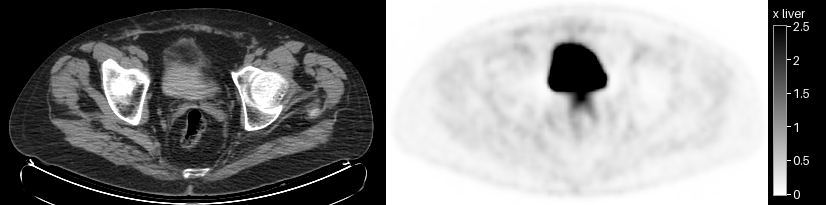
PET/CT with FDG, axial slice; left: CT; right: PET, darker meaning more uptake.
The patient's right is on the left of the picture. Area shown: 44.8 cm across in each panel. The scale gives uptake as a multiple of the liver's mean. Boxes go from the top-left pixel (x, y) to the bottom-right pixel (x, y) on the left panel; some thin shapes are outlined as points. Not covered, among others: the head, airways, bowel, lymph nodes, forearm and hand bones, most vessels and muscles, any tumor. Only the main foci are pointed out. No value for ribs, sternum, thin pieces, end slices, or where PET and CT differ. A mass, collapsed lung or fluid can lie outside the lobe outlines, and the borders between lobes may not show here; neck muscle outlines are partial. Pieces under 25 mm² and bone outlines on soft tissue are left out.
Pelvic level.
On this slice:
Bladder: (163, 68) to (204, 99); peak above the display maximum of 2.5 x liver
Left external iliac or femoral artery: (255, 48) to (263, 55)
Right external iliac or femoral artery: (129, 46) to (137, 54)
Left external iliac or femoral vein: (244, 54) to (253, 64)
Right external iliac or femoral vein: (137, 50) to (148, 60)
Left gluteus maximus: outline (322, 122) (330, 125) (330, 133) (319, 144) (265, 160) (235, 174) (217, 174) (248, 148) (300, 132); about 0.3 x liver
Right gluteus maximus: outline (66, 122) (84, 123) (112, 140) (139, 151) (166, 169) (169, 176) (155, 177) (136, 168) (112, 162) (73, 144) (62, 130) (62, 125); about 0.3 x liver
Right gluteus medius: (51, 70) to (87, 119); about 0.3 x liver
Left gluteus minimus: (296, 86) to (306, 102)
Right gluteus minimus: outline (80, 64) (87, 67) (92, 81) (108, 104) (111, 115) (101, 111) (81, 86) (77, 75); about 0.3 x liver
Left iliopsoas muscle: (256, 47) to (291, 68); about 0.3 x liver
Right iliopsoas muscle: (93, 45) to (138, 69); about 0.4 x liver
Left iliac bone and acetabulum: (232, 66) to (281, 130); about 0.2 x liver
Right iliac bone and acetabulum: (102, 59) to (148, 124); about 0.2 x liver
Coccyx or lowest sacrum: (161, 166) to (212, 176)
Left femur: (251, 71) to (286, 108); about 0.1 x liver
On PET there is increased uptake at (162, 43) to (220, 102), in or next to the bladder (peak above the display maximum of 2.5 x liver).